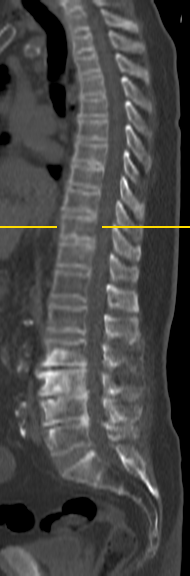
Sagittal CT along the spine; the yellow line, broken over the vertebra, marks the level of the next picture.
The slice is at T10.
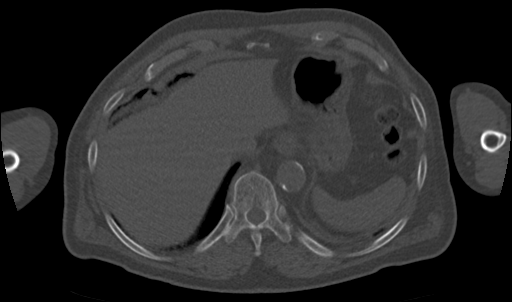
CT, axial slice, bone window.
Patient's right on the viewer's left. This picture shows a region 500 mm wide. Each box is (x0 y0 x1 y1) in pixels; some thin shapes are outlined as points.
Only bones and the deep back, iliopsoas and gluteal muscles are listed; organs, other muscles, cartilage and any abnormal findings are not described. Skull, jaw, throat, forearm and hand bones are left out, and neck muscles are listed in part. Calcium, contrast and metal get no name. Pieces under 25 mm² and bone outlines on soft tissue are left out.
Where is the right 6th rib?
At (146 72 150 79).
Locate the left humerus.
At (480 128 506 153).
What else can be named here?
Right deep back muscles: (198 237 251 273)
Left 6th rib: (380 64 388 71)
Left 10th rib: outline 300,231 330,251 331,254 318,254 312,251 298,239 296,232 and (279 206 284 216)
Right 9th rib: outline 106,215 141,248 157,257 171,259 152,259 127,247 112,230
Part of T9: (251 231 260 253)
Left deep back muscles: (263 237 314 273)
Left 7th rib: (411 95 425 128)
Right 8th rib: (87 141 97 171)
Right 10th rib: outline 227,206 231,208 233,215 223,235 207,248 198,250 198,246 220,222
Left 8th rib: (417 157 425 190)
Left 9th rib: outline 403,218 405,218 405,223 402,228 380,247 368,253 348,256 367,249
Right humerus: (3 148 19 172)
Right 7th rib: (103 91 122 113)
T10 vertebra: (226 172 290 242)